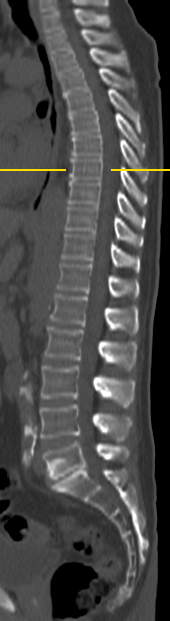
Sagittal CT along the spine; the yellow line, broken over the vertebra, marks the level of the next picture.
The line runs through the body of T8.
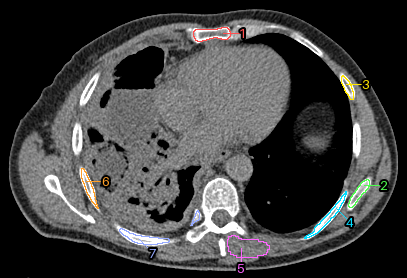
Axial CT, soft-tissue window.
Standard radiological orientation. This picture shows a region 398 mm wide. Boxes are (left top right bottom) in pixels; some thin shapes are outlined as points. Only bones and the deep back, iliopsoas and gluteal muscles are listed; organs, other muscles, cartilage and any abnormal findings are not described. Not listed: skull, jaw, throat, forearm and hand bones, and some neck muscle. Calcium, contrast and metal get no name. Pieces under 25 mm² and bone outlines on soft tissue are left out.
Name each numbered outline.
1: sternum
2: left scapula
3: left 6th rib
4: left 8th rib
5: left deep back muscles
6: right 7th rib
7: right 8th rib
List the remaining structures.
Part of T7: (219 239 224 254)
T8 vertebra: (188 178 246 241)
Left 5th rib: (297 38 321 57)
Left 7th rib: (353 124 359 156)
Right 5th rib: (81 74 98 106)
Right 6th rib: (73 125 81 155)
Right scapula: outline 49,175 57,177 62,193 69,203 80,212 91,216 93,221 87,220 73,210 60,195 47,187 45,179
Right deep back muscles: (170 235 217 255)